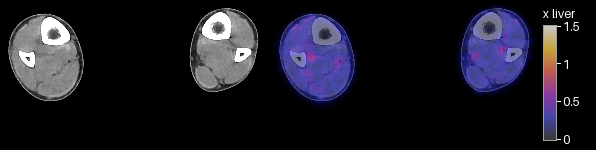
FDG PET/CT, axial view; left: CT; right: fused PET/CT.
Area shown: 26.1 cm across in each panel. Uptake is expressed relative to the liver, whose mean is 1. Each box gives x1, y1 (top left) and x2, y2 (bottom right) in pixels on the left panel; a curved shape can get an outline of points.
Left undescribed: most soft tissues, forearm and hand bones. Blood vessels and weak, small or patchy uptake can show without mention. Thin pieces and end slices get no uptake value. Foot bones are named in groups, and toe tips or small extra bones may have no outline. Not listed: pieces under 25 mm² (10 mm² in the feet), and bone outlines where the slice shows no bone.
Lower legs.
Anatomy and uptake:
Left fibula: x1=235 y1=48 x2=250 y2=62
Right fibula: x1=20 y1=51 x2=34 y2=67
Left tibia: x1=202 y1=11 x2=232 y2=39; about 0.1 x liver
Right tibia: x1=41 y1=17 x2=69 y2=45; about 0.1 x liver